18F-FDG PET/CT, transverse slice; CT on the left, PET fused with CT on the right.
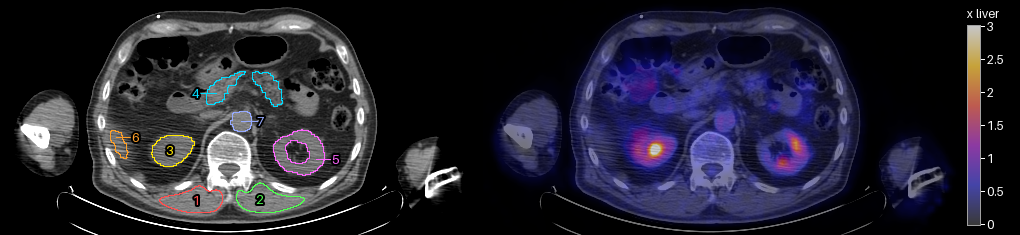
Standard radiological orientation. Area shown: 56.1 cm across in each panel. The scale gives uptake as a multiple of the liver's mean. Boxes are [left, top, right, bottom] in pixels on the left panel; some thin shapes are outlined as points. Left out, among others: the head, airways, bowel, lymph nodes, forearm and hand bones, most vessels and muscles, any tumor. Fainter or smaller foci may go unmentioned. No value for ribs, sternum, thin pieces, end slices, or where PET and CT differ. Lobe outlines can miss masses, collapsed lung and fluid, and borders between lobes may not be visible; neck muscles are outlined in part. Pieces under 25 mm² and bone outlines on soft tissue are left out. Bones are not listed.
Abdominal level.
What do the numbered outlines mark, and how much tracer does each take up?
1: right deep back muscles, mean uptake 0.3 times the liver's
2: left deep back muscles, mean uptake 0.3 times the liver's
3: right kidney, mean uptake 1.8 times the liver's
4: pancreas, mean uptake 0.5 times the liver's
5: left kidney, mean uptake 1.1 times the liver's
6: liver
7: aorta, mean uptake 0.7 times the liver's
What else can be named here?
Stomach: [197, 35, 288, 83]; mean uptake 0.2 times the liver's
Inferior vena cava: [200, 109, 219, 117]
Portal and splenic vein: [247, 88, 256, 94] and [228, 86, 235, 92]
On PET there is increased uptake at [311, 141, 313, 149], in or next to the left kidney (peak uptake 2.2 times the liver's mean). Increased uptake in or close to the right kidney lies at [166, 143, 178, 156]; peak above 3 times the liver's mean, the top of the scale.